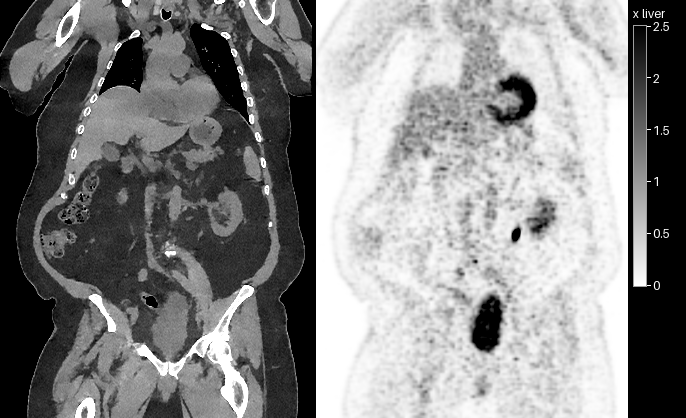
FDG PET/CT, coronal view; left: CT; right: PET, darker meaning more uptake.
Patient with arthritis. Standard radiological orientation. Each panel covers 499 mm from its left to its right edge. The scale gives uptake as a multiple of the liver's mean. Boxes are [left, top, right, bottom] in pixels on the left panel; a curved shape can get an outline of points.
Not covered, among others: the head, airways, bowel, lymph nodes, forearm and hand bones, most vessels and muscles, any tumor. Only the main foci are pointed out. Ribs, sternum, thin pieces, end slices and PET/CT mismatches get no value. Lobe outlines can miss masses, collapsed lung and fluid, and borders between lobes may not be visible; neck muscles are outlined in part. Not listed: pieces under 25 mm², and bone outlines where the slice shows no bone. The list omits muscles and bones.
The plane lies in the middle of the trunk.
[{"structure": "left adrenal gland", "location": "[196, 174, 201, 183]"}, {"structure": "urinary bladder", "location": "[153, 298, 190, 353]", "uptake": "peak above 2.5 times the liver's mean, the top of the scale"}, {"structure": "gallbladder", "location": "[102, 143, 118, 160]", "uptake": "mean uptake 1.1 times the liver's"}, {"structure": "left kidney", "location": "[210, 190, 242, 236]", "uptake": "mean uptake 1.3 times the liver's"}, {"structure": "right kidney", "location": "[119, 191, 125, 202]"}, {"structure": "liver", "location": "[75, 85, 188, 175]", "uptake": "here 1.0 times the whole liver's mean"}, {"structure": "left lower lobe", "location": "[233, 101, 248, 119]"}, {"structure": "right middle lobe", "location": "[99, 71, 141, 92]", "uptake": "mean uptake 0.2 times the liver's"}, {"structure": "left upper lobe", "location": "[190, 24, 245, 104]", "uptake": "mean uptake 0.2 times the liver's"}, {"structure": "right upper lobe", "location": "[109, 38, 141, 73]", "uptake": "mean uptake 0.2 times the liver's"}, {"structure": "pancreas", "location": "[182, 146, 215, 163] and [152, 160, 158, 169] and [215, 148, 221, 153]", "uptake": "mean uptake 0.6 times the liver's"}, {"structure": "spleen", "location": "[244, 146, 259, 177]", "uptake": "mean uptake 0.7 times the liver's"}, {"structure": "stomach", "location": "[189, 116, 221, 147]", "uptake": "mean uptake 0.8 times the liver's"}, {"structure": "right thyroid lobe", "location": "[152, 0, 160, 14]"}, {"structure": "myocardium", "location": "outline 192,75 204,75 212,81 217,90 217,105 208,114 183,120 175,113 173,104 183,114 194,115 208,108 212,100 212,95 207,85 199,80 184,87 181,85 183,80", "uptake": "above 2.5 times the liver's mean, the top of the scale"}, {"structure": "right atrium", "location": "[140, 81, 170, 118]", "uptake": "mean uptake 0.9 times the liver's"}, {"structure": "left ventricle", "location": "[171, 81, 211, 114]", "uptake": "mean uptake 1.4 times the liver's"}, {"structure": "right ventricle", "location": "[164, 108, 178, 119]"}, {"structure": "aorta", "location": "[145, 35, 184, 94] and [168, 188, 181, 221]", "uptake": "mean uptake 0.9 times the liver's"}, {"structure": "left iliac artery", "location": "[176, 272, 194, 294] and [196, 307, 201, 317]", "uptake": "mean uptake 1.0 times the liver's"}, {"structure": "right iliac artery", "location": "[138, 269, 146, 281] and [127, 307, 137, 312]"}, {"structure": "left iliac vein", "location": "[196, 315, 201, 323]"}, {"structure": "right iliac vein", "location": "[130, 310, 138, 324]"}, {"structure": "inferior vena cava", "location": "[144, 184, 154, 226] and [146, 233, 153, 253]"}, {"structure": "portal and splenic vein", "location": "[142, 155, 153, 168] and [186, 163, 195, 168] and [135, 133, 141, 137]"}, {"structure": "pulmonary artery", "location": "[171, 55, 189, 75]", "uptake": "mean uptake 1.0 times the liver's"}]
On PET there is increased uptake at [216, 222, 230, 232], in or next to the left kidney (peak above 2.5 times the liver's mean, the top of the scale).
Further areas of uptake in the abdomen or pelvis: [196, 228, 203, 241]; peak above 2.5 times the liver's mean, the top of the scale.